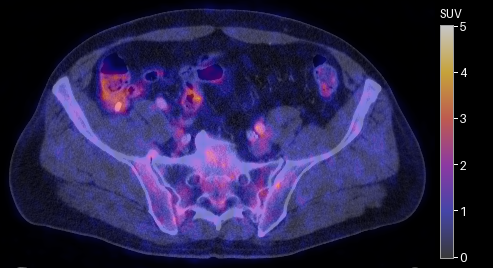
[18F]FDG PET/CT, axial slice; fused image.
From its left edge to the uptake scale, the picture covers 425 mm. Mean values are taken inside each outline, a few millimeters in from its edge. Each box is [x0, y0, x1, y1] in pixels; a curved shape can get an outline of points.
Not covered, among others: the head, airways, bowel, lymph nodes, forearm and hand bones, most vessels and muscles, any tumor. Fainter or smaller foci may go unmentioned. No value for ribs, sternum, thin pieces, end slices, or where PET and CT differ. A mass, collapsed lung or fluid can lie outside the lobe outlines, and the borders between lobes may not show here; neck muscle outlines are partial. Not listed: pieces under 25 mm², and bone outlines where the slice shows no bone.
Pelvic level.
Left iliac artery at [256, 122, 264, 132]. Right iliac artery at [156, 98, 166, 108]. Left iliac vein, [253, 138, 271, 154], SUVmean 1.8. Right iliac vein at [170, 127, 181, 140]. Left deep back muscles [225, 221, 252, 238]: SUVmean 0.8. The right deep back muscles are at [182, 219, 212, 238], SUVmean 0.9. The left gluteus maximus is at [275, 187, 381, 237], SUVmean 0.5. The right gluteus maximus is at [58, 184, 157, 238], SUVmean 0.6. Left gluteus medius outline 378,109 388,113 391,125 392,168 378,177 339,184 295,203 293,195 305,176 319,165 348,152 364,135: SUVmean 0.8. Right gluteus medius [41, 119, 138, 197]: SUVmean 0.6. Left iliopsoas [265, 92, 358, 157]: SUVmean 0.7. Right iliopsoas, [81, 98, 169, 152], SUVmean 0.7. The left ilium is at outline 365,79 377,82 380,91 369,104 360,131 343,148 313,164 298,178 287,201 284,217 269,231 259,235 259,218 268,189 285,161 297,161 326,152 344,137 358,111, SUVmean 1.3. Right ilium outline 64,76 99,138 130,155 144,156 152,150 149,164 169,193 177,229 175,234 162,231 148,212 141,182 130,165 88,140 71,120 53,92 53,85: SUVmean 1.4. The sacrum is at [152, 135, 281, 229], SUVmean 1.4.